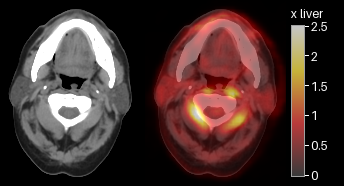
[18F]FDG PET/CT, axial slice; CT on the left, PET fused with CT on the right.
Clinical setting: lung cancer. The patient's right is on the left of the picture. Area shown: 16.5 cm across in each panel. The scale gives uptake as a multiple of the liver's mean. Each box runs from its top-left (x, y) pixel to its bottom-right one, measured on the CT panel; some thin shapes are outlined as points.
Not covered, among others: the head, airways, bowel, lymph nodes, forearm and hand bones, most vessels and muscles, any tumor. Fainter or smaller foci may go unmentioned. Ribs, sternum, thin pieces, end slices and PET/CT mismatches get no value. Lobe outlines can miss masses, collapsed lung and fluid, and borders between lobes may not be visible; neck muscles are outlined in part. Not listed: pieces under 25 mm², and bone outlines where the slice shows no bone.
Level of the upper cervical spine.
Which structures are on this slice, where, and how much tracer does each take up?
Cervical vertebrae (parts of two levels): (48, 94) to (56, 107) and (54, 94) to (87, 111) and (84, 99) to (90, 109) and (54, 111) to (85, 127)
Focal uptake at the level of the upper neck, right of the midline, next to the spine, at (43, 102) to (62, 126): peak above 2.5 times the liver's mean, the top of the scale. There is a focus of increased uptake at the level of the upper neck, left of the midline, next to the spine (peak uptake 2.1 times the liver's mean), at (80, 88) to (93, 97). Focal uptake at the level of the upper neck, left of the midline, beside the spine, at (84, 114) to (99, 126): peak uptake 1.9 times the liver's mean. Focal uptake at the level of the upper neck, near the midline, next to the spine, at (60, 89) to (66, 93): peak uptake 1.6 times the liver's mean. At the edge of a vertebra, degenerative change or muscle can take up FDG; infection, inflammation or a tumor can look the same.